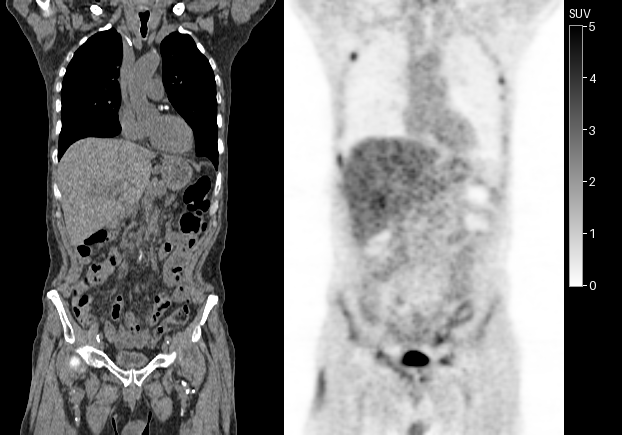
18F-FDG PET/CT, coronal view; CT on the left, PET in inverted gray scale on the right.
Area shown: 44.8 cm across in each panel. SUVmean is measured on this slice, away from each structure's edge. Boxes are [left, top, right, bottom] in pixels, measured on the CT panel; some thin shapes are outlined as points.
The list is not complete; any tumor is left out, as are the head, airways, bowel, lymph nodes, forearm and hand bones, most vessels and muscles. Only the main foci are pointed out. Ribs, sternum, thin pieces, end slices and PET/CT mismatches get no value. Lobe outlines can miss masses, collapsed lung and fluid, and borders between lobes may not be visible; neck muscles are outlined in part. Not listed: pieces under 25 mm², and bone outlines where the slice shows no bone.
The plane lies in the middle of the trunk.
Urinary bladder, [116, 351, 147, 366], peak above SUV 5, the top of the scale. Liver [58, 137, 155, 245]: SUVmean 2.7. Left lower lobe [196, 137, 217, 168]: SUVmean 0.3. Right lower lobe, [57, 114, 119, 158], SUVmean 0.4. The right middle lobe is at [61, 92, 120, 119], SUVmean 0.4. Left upper lobe, [159, 34, 216, 149], SUVmean 0.4. The right upper lobe is at [61, 30, 121, 95], SUVmean 0.4. Pancreas: [146, 187, 156, 201] and [166, 197, 172, 201]. Stomach, [156, 157, 191, 188], SUVmean 1.9. Left thyroid lobe [148, 9, 159, 29]: SUVmean 1.5. Right thyroid lobe, [129, 11, 138, 33], SUVmean 1.6. The myocardium is at outline 162,114 179,114 187,120 194,133 194,143 189,151 186,153 166,153 165,151 159,151 150,143 148,129 155,140 166,148 175,148 176,150 184,148 190,141 188,129 180,121 177,119 163,119 160,117, SUVmean 1.3. The right atrium is at [117, 105, 146, 141], SUVmean 1.6. Left ventricle [147, 116, 189, 149]: SUVmean 1.8. Aorta, [129, 52, 158, 119], SUVmean 1.8. Left external iliac or femoral artery: [165, 336, 170, 344]. The right external iliac or femoral artery is at [96, 332, 101, 340]. Left external iliac or femoral vein: [162, 341, 167, 351]. Right external iliac or femoral vein at [96, 341, 102, 348]. Inferior vena cava: [127, 195, 136, 211]. Pulmonary artery [145, 79, 163, 100]: SUVmean 1.7. Left gluteus minimus: [210, 309, 213, 314]. Right gluteus minimus at [51, 306, 58, 335]. Left iliopsoas, [171, 306, 205, 385], SUVmean 1.2. The right iliopsoas is at [68, 315, 95, 346] and [58, 369, 76, 385], SUVmean 1.2. Left pubic bone outline 173,352 175,355 168,365 155,366 142,379 140,385 134,383 133,369 141,369 146,366 157,354 172,354: SUVmean 2.5. The left ilium is at outline 209,294 217,296 216,303 210,307 203,323 200,323 and [192, 326, 200, 340], SUVmean 1.7. The right acetabulum and pubic bone are at outline 82,347 93,347 103,352 115,366 124,371 130,371 130,383 124,385 124,382 116,374 113,374 107,366 95,366 86,363 80,352 77,351, SUVmean 2.5. Right ilium, outline 52,289 56,291 62,310 65,313 65,318 69,322 73,334 72,342 68,342 63,335 63,324 57,307 47,295 47,292, SUVmean 2.1. Left clavicle: [173, 4, 183, 14]. The right clavicle is at [91, 6, 100, 14]. The right femur is at [69, 356, 78, 366]. Right humerus: [36, 0, 49, 14]. The right ribs are at [98, 22, 110, 31] and [80, 37, 86, 44] and [66, 52, 72, 61] and [59, 69, 65, 76] and [56, 82, 60, 91] and [56, 99, 60, 111] and [56, 122, 60, 134] and [52, 150, 56, 162] and [54, 184, 60, 198]. The left ribs are at [178, 28, 191, 35] and [197, 43, 203, 53] and [209, 58, 214, 68] and [215, 75, 219, 85] and [216, 94, 220, 102] and [217, 114, 220, 126] and [218, 139, 222, 153] and [215, 172, 220, 194].
There is increased uptake outside the named organs at [154, 339, 157, 340] (peak SUV 4.2 in this picture).